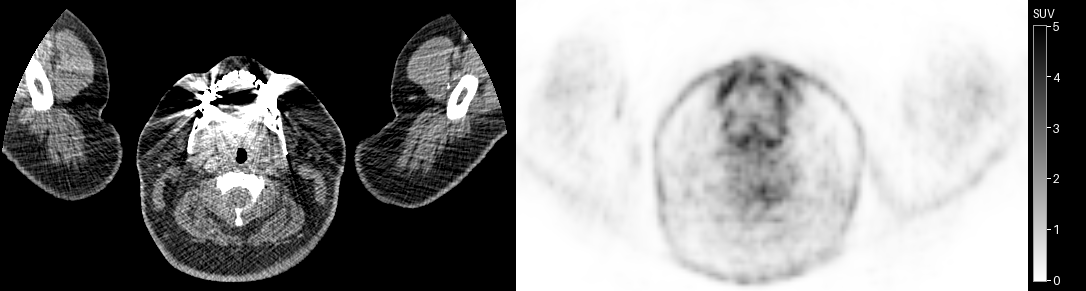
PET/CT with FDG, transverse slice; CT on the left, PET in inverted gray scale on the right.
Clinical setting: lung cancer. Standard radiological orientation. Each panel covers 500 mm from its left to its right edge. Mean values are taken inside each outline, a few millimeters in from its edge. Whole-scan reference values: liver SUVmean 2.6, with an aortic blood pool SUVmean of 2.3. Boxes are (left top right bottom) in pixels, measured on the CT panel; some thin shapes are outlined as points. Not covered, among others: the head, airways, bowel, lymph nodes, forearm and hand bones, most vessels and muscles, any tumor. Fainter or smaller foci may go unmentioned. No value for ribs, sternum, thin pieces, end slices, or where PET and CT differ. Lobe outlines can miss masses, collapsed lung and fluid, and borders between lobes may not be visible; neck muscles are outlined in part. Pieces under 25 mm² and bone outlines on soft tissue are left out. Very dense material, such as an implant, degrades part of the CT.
Level of the upper cervical spine.
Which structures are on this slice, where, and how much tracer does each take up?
The left humerus is at (447 73 477 119), mean SUV 0.9. Right humerus (26 61 52 111): mean SUV 0.7. Cervical vertebra (220 173 262 195) and (235 208 240 224): mean SUV 2.2.
A focus of increased uptake lies at the level of the upper neck, over 4 cm in front of the spine, at (205 75 220 96); SUV up to 4.4 here. A focus of increased uptake lies at the level of the upper neck, over 4 cm in front of the spine, at (266 77 272 84); SUV up to 4.1 here.